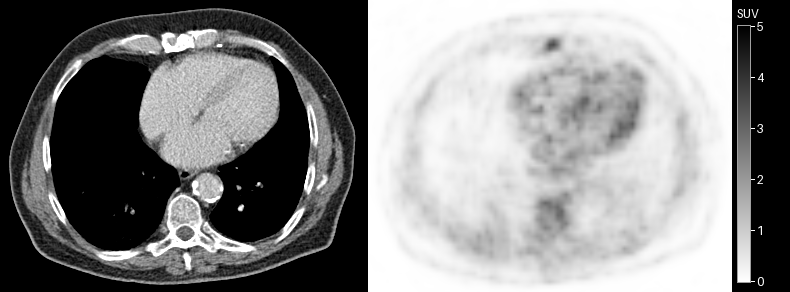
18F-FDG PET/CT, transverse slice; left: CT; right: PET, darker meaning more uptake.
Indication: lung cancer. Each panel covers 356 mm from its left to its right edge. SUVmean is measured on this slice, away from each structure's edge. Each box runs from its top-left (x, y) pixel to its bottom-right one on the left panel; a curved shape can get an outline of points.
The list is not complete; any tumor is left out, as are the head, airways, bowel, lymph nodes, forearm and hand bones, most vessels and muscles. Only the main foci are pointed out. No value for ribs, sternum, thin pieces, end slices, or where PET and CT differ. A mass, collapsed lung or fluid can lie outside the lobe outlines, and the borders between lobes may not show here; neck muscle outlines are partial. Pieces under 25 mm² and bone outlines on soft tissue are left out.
The slice passes through the chest.
The left lower lobe is at (211, 126) to (308, 234), SUVmean about 0.5. Right lower lobe (51, 113) to (177, 236): SUVmean about 0.5. Right middle lobe (54, 58) to (148, 126): SUVmean about 0.3. The left upper lobe is at (272, 58) to (307, 129), SUVmean about 0.5. Myocardium outline (251, 63) (264, 64) (276, 76) (279, 106) (273, 125) (261, 139) (245, 148) (232, 149) (229, 148) (231, 144) (244, 138) (265, 119) (271, 103) (271, 84) (266, 73) (257, 69) (246, 72) (202, 120) (200, 104) (232, 70): SUVmean about 2.1. The left atrium is at (165, 123) to (228, 165), SUVmean about 1.6. Right atrium, (140, 72) to (196, 137), SUVmean about 1.4. The left ventricle is at (203, 70) to (270, 145), SUVmean about 1.8. The right ventricle is at (169, 52) to (253, 106), SUVmean about 1.3. The aorta is at (194, 173) to (222, 202), SUVmean about 1.2. Left deep back muscles, (192, 249) to (236, 268), SUVmean about 1.0. Right deep back muscles, (138, 250) to (182, 271), SUVmean about 1.0. Left scapula: (319, 177) to (325, 186). Sternum at (166, 34) to (195, 52). Vertebrae (parts of two levels) (152, 195) to (216, 256) and (185, 252) to (190, 265): SUVmean about 2.2. Right ribs at (52, 64) to (77, 102) and (43, 138) to (50, 171) and (49, 195) to (65, 223) and (146, 242) to (155, 250) and (100, 250) to (139, 259). The left ribs are at (270, 49) to (285, 63) and (308, 107) to (316, 146) and (305, 166) to (314, 194) and (275, 209) to (302, 242) and outline (204, 223) (217, 235) (254, 249) (231, 250) (219, 247) (204, 231).